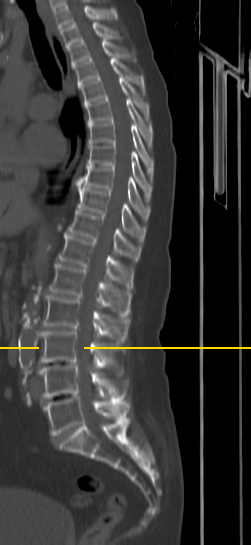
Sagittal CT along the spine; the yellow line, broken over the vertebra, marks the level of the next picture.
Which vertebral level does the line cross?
The line runs through the body of L3.
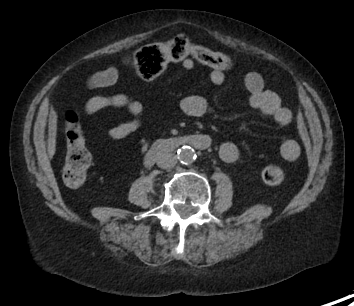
Axial CT, soft-tissue window.
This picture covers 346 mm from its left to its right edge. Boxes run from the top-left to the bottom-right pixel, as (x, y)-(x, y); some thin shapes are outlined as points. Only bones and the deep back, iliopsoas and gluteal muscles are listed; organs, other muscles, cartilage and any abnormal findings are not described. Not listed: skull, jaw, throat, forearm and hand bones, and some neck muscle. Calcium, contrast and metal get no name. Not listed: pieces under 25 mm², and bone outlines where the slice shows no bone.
[{"structure": "part of L2", "location": "(168, 222)-(173, 228)"}, {"structure": "L3 vertebra", "location": "outline (184, 172) (195, 173) (206, 180) (210, 195) (206, 208) (218, 221) (190, 222) (178, 251) (180, 225) (176, 220) (171, 219) (162, 225) (156, 215) (139, 219) (135, 216) (161, 205) (165, 199) (165, 185) (176, 174)"}, {"structure": "left deep back muscles", "location": "(187, 226)-(255, 264)"}, {"structure": "right deep back muscles", "location": "(105, 222)-(175, 264)"}, {"structure": "left psoas", "location": "(214, 174)-(231, 212)"}, {"structure": "right psoas", "location": "(130, 174)-(154, 205)"}]